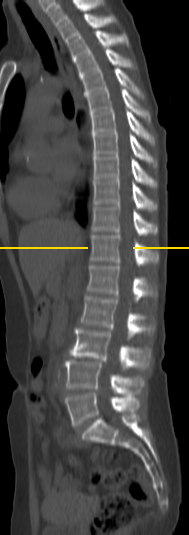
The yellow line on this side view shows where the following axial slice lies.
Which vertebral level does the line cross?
The slice is at T12.
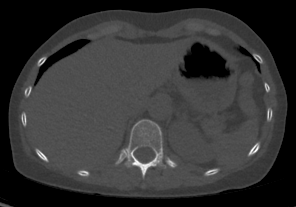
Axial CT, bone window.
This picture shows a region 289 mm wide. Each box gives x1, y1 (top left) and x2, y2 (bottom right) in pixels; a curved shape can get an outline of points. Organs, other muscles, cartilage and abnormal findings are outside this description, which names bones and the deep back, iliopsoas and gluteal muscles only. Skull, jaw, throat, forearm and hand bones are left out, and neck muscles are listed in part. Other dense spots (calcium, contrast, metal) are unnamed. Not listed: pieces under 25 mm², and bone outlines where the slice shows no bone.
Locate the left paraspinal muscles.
At x1=148 y1=170 x2=201 y2=188.
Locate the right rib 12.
At x1=117 y1=153 x2=123 y2=162.
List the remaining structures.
Right paraspinal muscles: x1=96 y1=167 x2=139 y2=186
Right rib 8: x1=25 y1=87 x2=30 y2=96
Right rib 11: x1=77 y1=171 x2=88 y2=175
Right rib 9: x1=21 y1=113 x2=25 y2=125
Right rib 7: x1=37 y1=57 x2=45 y2=65
Left rib 11: x1=205 y1=169 x2=218 y2=175
Left rib 9: x1=267 y1=109 x2=272 y2=120
Left rib 8: x1=264 y1=84 x2=269 y2=91
T12: x1=125 y1=119 x2=163 y2=175
Right rib 10: x1=36 y1=149 x2=47 y2=161
Left rib 12: x1=166 y1=159 x2=176 y2=166
Left rib 10: x1=248 y1=143 x2=259 y2=155
Left rib 7: x1=254 y1=54 x2=262 y2=62